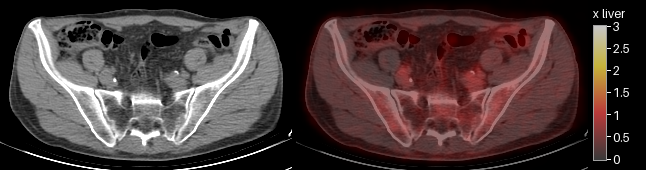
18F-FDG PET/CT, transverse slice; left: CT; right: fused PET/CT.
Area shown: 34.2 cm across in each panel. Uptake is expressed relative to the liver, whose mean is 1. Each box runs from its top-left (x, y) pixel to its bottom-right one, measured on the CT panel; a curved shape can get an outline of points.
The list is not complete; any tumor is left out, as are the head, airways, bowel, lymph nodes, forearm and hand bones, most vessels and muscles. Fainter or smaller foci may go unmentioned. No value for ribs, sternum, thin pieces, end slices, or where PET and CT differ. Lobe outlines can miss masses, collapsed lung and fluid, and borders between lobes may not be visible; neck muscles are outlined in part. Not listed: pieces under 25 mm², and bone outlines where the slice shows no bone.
Pelvis.
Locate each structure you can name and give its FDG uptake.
[{"structure": "left iliac artery", "location": "(181, 70) to (188, 77)"}, {"structure": "right iliac artery", "location": "(103, 68) to (111, 71)"}, {"structure": "left iliac vein", "location": "(166, 75) to (186, 87)"}, {"structure": "right iliac vein", "location": "(99, 72) to (111, 83)"}, {"structure": "left deep back muscles", "location": "(150, 138) to (169, 151)"}, {"structure": "right deep back muscles", "location": "(119, 136) to (140, 151)", "uptake": "mean uptake 0.2 times the liver's"}, {"structure": "left gluteus maximus", "location": "(184, 111) to (256, 149)", "uptake": "mean uptake 0.3 times the liver's"}, {"structure": "right gluteus maximus", "location": "(36, 111) to (100, 148)", "uptake": "mean uptake 0.3 times the liver's"}, {"structure": "left gluteus medius", "location": "outline (265, 42) (271, 45) (275, 58) (274, 80) (268, 94) (260, 102) (208, 117) (215, 105) (256, 71)", "uptake": "mean uptake 0.3 times the liver's"}, {"structure": "right gluteus medius", "location": "outline (21, 52) (27, 54) (39, 77) (72, 104) (80, 120) (67, 118) (38, 106) (25, 95) (17, 65)", "uptake": "mean uptake 0.3 times the liver's"}, {"structure": "left gluteus minimus", "location": "outline (257, 33) (263, 38) (263, 44) (253, 71) (238, 85) (225, 91) (245, 68)"}, {"structure": "right gluteus minimus", "location": "outline (30, 36) (35, 42) (40, 63) (63, 93) (37, 73) (30, 53)"}, {"structure": "left iliopsoas", "location": "(184, 33) to (244, 83)", "uptake": "mean uptake 0.4 times the liver's"}, {"structure": "right iliopsoas", "location": "(50, 44) to (103, 86)", "uptake": "mean uptake 0.2 times the liver's"}, {"structure": "left ilium", "location": "outline (250, 20) (255, 20) (258, 24) (245, 67) (218, 94) (195, 130) (181, 142) (175, 142) (179, 129) (185, 122) (193, 91) (218, 80) (232, 69) (248, 33)", "uptake": "mean uptake 0.6 times the liver's"}, {"structure": "right ilium", "location": "outline (38, 19) (53, 67) (66, 79) (95, 91) (94, 96) (114, 137) (113, 145) (108, 146) (95, 135) (72, 96) (45, 69) (36, 37) (28, 26)", "uptake": "mean uptake 0.5 times the liver's"}, {"structure": "sacrum", "location": "(95, 90) to (192, 140) and (131, 129) to (159, 144)", "uptake": "mean uptake 0.5 times the liver's"}]